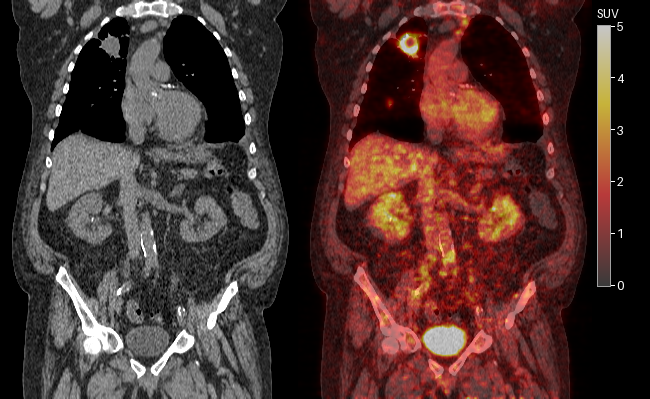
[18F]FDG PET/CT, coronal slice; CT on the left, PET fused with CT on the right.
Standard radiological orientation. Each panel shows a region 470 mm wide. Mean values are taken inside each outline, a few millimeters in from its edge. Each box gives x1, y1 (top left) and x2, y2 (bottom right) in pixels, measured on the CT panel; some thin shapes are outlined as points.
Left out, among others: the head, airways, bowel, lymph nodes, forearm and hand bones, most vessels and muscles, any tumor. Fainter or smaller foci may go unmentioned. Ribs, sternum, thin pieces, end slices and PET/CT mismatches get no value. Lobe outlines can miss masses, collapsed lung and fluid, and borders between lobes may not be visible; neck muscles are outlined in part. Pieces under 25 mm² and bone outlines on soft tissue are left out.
The plane lies in the middle of the trunk.
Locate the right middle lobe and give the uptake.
At x1=67 y1=75 x2=123 y2=113; SUVmean 0.5, well below the liver.
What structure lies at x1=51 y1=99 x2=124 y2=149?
Right lower lobe, SUVmean 0.3, well below the liver.
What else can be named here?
Aorta: x1=131 y1=39 x2=160 y2=98 and x1=139 y1=212 x2=156 y2=259; SUVmean 1.9, below the liver
Urinary bladder: x1=125 y1=326 x2=168 y2=355; peak above SUV 5, the top of the scale
Right pubic bone: x1=131 y1=360 x2=144 y2=377; SUVmean 1.8
Right iliopsoas: x1=76 y1=272 x2=116 y2=325 and x1=79 y1=360 x2=86 y2=374; SUVmean 1.3
Left iliopsoas: x1=186 y1=287 x2=224 y2=364; SUVmean 1.2
Left adrenal gland: x1=170 y1=184 x2=183 y2=196
Right upper lobe: x1=72 y1=19 x2=128 y2=78; SUVmean 0.4, well below the liver
Left kidney: x1=180 y1=197 x2=226 y2=241; SUVmean 2.7, similar to the liver
Sternum: x1=134 y1=0 x2=166 y2=16
Left common iliac artery: x1=154 y1=260 x2=157 y2=265
Right ribs: x1=116 y1=7 x2=122 y2=14 and x1=100 y1=17 x2=108 y2=25 and x1=84 y1=32 x2=91 y2=38 and x1=74 y1=45 x2=81 y2=53 and x1=68 y1=62 x2=73 y2=70 and x1=63 y1=84 x2=67 y2=93 and x1=56 y1=105 x2=60 y2=115 and x1=49 y1=129 x2=53 y2=139 and x1=46 y1=157 x2=50 y2=166
Left hip bone: outline 182,330 192,335 193,344 185,351 173,351 170,353 157,376 154,376 150,370 152,365 166,353 178,333; SUVmean 1.9
Right iliac artery: x1=117 y1=281 x2=130 y2=295
Portal and splenic vein: x1=177 y1=174 x2=181 y2=179
Right atrium: x1=120 y1=86 x2=153 y2=128; SUVmean 2.0, below the liver
Left ventricle: x1=153 y1=92 x2=193 y2=132; SUVmean 2.5, similar to the liver
Right kidney: x1=68 y1=193 x2=111 y2=243; SUVmean 2.6, similar to the liver
Right common iliac artery: x1=143 y1=262 x2=151 y2=276
Left ribs: x1=178 y1=6 x2=181 y2=12 and x1=197 y1=17 x2=204 y2=23 and x1=213 y1=32 x2=219 y2=38 and x1=225 y1=47 x2=230 y2=55 and x1=231 y1=69 x2=236 y2=78 and x1=239 y1=92 x2=245 y2=100 and x1=244 y1=114 x2=249 y2=125 and x1=250 y1=142 x2=254 y2=153 and x1=248 y1=169 x2=254 y2=177
Right ilium, acetabulum and superior pubic ramus: outline 60,266 63,266 66,270 71,284 97,323 100,326 111,328 118,335 122,345 121,349 106,351 100,342 83,331 82,320 70,294 56,280; SUVmean 1.7
Right iliac vein: x1=115 y1=296 x2=121 y2=312
Right femur: x1=83 y1=335 x2=100 y2=355; SUVmean 1.0
Myocardium: outline 172,88 187,90 198,99 201,105 201,121 189,138 163,138 156,125 158,114 160,123 166,131 181,133 191,125 194,119 194,107 191,101 185,96 168,95 166,90 171,90; SUVmean 1.6, below the liver
Right gluteus medius: x1=50 y1=300 x2=62 y2=331; SUVmean 1.1
Pulmonary artery: x1=150 y1=62 x2=168 y2=80; SUVmean 1.3, below the liver
Left upper lobe: x1=164 y1=17 x2=243 y2=141; SUVmean 0.4, well below the liver
Liver: x1=46 y1=135 x2=123 y2=211 and x1=131 y1=154 x2=139 y2=169; SUVmean 2.4
Left iliac artery: x1=178 y1=307 x2=185 y2=316
Left gluteus minimus: x1=227 y1=300 x2=234 y2=310
Stomach: x1=160 y1=146 x2=210 y2=164; SUVmean 1.6, below the liver
Pancreas: x1=178 y1=169 x2=196 y2=179; SUVmean 1.1, below the liver
Left ilium: outline 232,281 236,281 237,289 226,302 225,308 215,315 214,325 209,329 207,327 208,318 222,304 225,290; SUVmean 2.1
Inferior vena cava: x1=119 y1=148 x2=139 y2=258 and x1=128 y1=124 x2=144 y2=143; SUVmean 2.0, below the liver
Right gluteus minimus: x1=62 y1=290 x2=75 y2=331; SUVmean 1.0
Left external iliac vein: x1=177 y1=315 x2=184 y2=325
On PET there is increased uptake at x1=193 y1=208 x2=196 y2=211 and x1=211 y1=219 x2=214 y2=222, in or next to the left kidney (highest among them: peak above SUV 5, the top of the scale). Increased uptake in or close to the right kidney lies at x1=86 y1=212 x2=93 y2=218 and x1=90 y1=193 x2=97 y2=198; highest among them: peak SUV 4.9 in this picture.
A focus of increased uptake lies in the right lung field, in or next to the right upper lobe, at x1=100 y1=34 x2=119 y2=55; peak above SUV 5, the top of the scale. There is a focus of increased uptake in the chest, left of the midline, next to the left upper lobe (peak SUV 3.6 in this picture), at x1=165 y1=19 x2=168 y2=23.